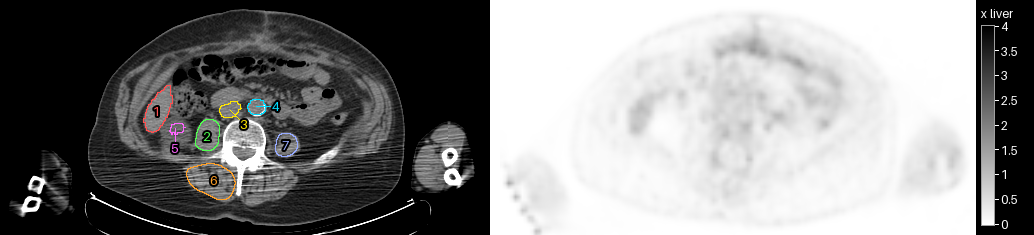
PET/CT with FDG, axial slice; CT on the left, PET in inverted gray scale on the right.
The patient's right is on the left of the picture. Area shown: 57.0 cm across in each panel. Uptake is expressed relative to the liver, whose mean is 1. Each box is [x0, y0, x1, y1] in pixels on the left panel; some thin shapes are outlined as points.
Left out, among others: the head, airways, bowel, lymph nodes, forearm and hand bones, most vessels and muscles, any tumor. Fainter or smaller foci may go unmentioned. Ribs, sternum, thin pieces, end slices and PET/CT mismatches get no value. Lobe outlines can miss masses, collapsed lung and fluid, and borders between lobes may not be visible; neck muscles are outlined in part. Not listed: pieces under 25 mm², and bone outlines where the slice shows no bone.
Lower abdomen, at the iliac crests.
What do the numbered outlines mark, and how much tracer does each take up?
1: liver, here 0.7 times the whole liver's mean
2: right psoas, mean uptake 0.2 times the liver's
3: inferior vena cava, mean uptake 0.7 times the liver's
4: aorta, mean uptake 0.6 times the liver's
5: right kidney
6: right deep back muscles, mean uptake 0.3 times the liver's
7: left psoas, mean uptake 0.2 times the liver's
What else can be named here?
Left deep back muscles: [245, 169, 295, 204]; mean uptake 0.3 times the liver's
Left ilium: [316, 148, 337, 163]
Vertebra: outline 246,119 262,128 263,154 278,163 263,164 255,169 251,165 246,166 241,177 240,193 237,194 237,167 219,157 208,158 222,149 223,135 228,125; mean uptake 0.7 times the liver's